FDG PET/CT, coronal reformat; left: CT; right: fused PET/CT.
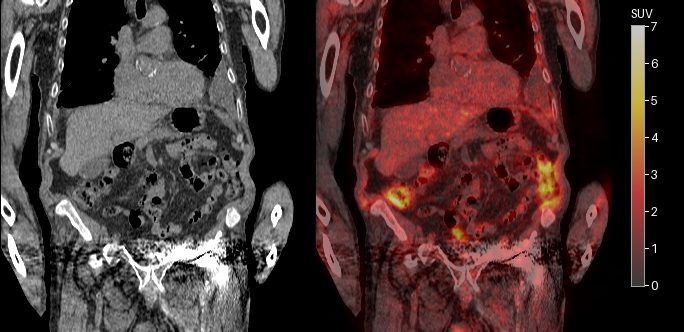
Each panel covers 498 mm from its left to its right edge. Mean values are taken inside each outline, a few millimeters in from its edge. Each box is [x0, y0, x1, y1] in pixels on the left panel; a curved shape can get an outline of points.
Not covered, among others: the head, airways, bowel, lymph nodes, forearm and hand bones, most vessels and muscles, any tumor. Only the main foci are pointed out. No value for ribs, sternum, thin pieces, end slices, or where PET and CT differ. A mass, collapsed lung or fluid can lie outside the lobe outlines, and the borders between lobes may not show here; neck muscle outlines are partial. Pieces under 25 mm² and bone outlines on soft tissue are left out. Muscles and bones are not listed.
The plane lies in the middle of the trunk.
Anatomy and uptake:
- Gallbladder: [79, 154, 109, 179]; mean SUV 1.1
- Liver: [59, 103, 170, 175]; mean SUV 1.9
- Lower lobe of the right lung: [57, 77, 112, 106]; mean SUV 0.3
- Middle lobe of the right lung: [61, 54, 117, 89]; mean SUV 0.6
- Upper lobe of the left lung: [159, 0, 219, 76]; mean SUV 0.5
- Upper lobe of the right lung: [65, 0, 126, 57]; mean SUV 0.5
- Pancreas: [135, 126, 183, 149]; mean SUV 1.3
- Stomach with its contents: [170, 107, 205, 132]; mean SUV 0.5
- Heart muscle: outline 165,58 182,58 201,71 203,75 203,97 201,100 198,102 167,100 155,91 151,79 154,79 171,94 175,94 180,98 194,98 198,91 198,79 195,73 186,65 168,65 167,67 161,65 159,63 160,60; mean SUV 1.8
- Right atrium: [112, 62, 148, 98]; mean SUV 1.5
- Left ventricle: [152, 64, 197, 97]; mean SUV 1.7
- Right ventricle: [141, 83, 166, 102]; mean SUV 1.7
- Aorta: [141, 8, 165, 27] and [139, 58, 148, 67]; mean SUV 1.3
- Left external iliac or femoral artery: [185, 238, 189, 247]
- Right external iliac or femoral artery: [112, 233, 116, 239]
- Right external iliac or femoral vein: [113, 236, 118, 243]
- Pulmonary artery: [138, 26, 168, 52]; mean SUV 1.6
Further areas of uptake in the abdomen or pelvis: [223, 161, 236, 194], [71, 191, 92, 207], [137, 229, 145, 237] and [227, 197, 241, 207]; brightest of these: SUV up to 6.6 here.